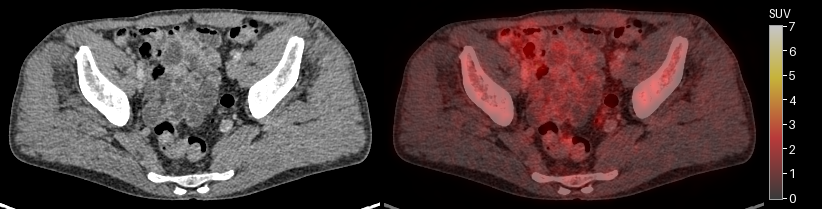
FDG PET/CT, transverse slice; CT on the left, PET fused with CT on the right.
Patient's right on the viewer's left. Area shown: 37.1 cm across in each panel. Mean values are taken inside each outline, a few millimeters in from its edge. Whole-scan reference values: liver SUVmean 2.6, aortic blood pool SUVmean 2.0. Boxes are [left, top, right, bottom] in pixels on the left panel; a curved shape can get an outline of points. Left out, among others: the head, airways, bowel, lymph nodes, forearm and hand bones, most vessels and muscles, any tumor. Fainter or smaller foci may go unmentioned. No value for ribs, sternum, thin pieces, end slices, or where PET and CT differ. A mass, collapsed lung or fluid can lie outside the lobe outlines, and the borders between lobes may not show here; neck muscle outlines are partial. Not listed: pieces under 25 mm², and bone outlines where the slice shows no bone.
Pelvic level.
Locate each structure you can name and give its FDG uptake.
Left external iliac artery: [234, 50, 242, 59]. The right external iliac artery is at [137, 63, 142, 76]. The left external iliac vein is at [226, 59, 237, 78]. The right external iliac vein is at [137, 77, 144, 90]. The left gluteus maximus is at [235, 116, 361, 186], SUVmean about 0.6. Right gluteus maximus, outline 21,116 31,117 51,130 71,131 121,150 141,168 147,186 135,186 104,170 31,152 18,138, SUVmean about 0.5. Left gluteus medius [279, 45, 353, 125]: SUVmean about 0.8. The right gluteus medius is at [23, 54, 80, 129] and [92, 126, 100, 132], SUVmean about 0.7. Left gluteus minimus, outline 312,40 324,43 313,82 294,101 283,104 302,79 306,46, SUVmean about 0.7. Right gluteus minimus outline 57,46 67,51 74,85 99,116 75,109 61,96 52,61 52,50: SUVmean about 0.7. Left iliopsoas, [235, 19, 301, 82], SUVmean about 0.8. The right iliopsoas is at [69, 30, 133, 90], SUVmean about 0.8. Left ilium [249, 36, 304, 118]: SUVmean about 1.7. Right ilium [75, 46, 128, 125]: SUVmean about 1.6. The sacrum is at [147, 170, 233, 193], SUVmean about 1.3.